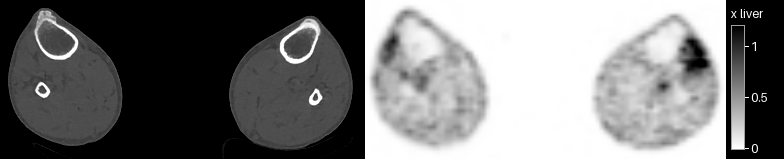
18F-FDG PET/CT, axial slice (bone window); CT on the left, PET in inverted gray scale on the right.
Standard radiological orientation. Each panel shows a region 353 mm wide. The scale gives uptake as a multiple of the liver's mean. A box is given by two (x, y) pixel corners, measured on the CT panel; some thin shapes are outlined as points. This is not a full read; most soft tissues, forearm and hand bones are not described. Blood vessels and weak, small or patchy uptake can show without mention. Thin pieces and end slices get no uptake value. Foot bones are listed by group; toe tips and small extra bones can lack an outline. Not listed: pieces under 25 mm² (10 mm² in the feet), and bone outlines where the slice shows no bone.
The slice passes through the lower legs.
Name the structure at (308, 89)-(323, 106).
Left fibula.
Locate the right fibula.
At (35, 81)-(49, 98).
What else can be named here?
Left tibia: (279, 18)-(319, 64); about 0.1 x liver
Right tibia: (33, 10)-(78, 60); about 0.1 x liver
Focal uptake in the left lower leg, next to the left tibia, at (317, 38)-(343, 73): peak above the display maximum of 1.2 x liver. Blood vessels and other physiologic uptake can look like this, as can disease.